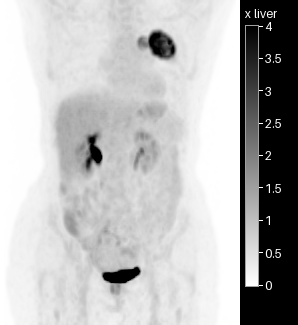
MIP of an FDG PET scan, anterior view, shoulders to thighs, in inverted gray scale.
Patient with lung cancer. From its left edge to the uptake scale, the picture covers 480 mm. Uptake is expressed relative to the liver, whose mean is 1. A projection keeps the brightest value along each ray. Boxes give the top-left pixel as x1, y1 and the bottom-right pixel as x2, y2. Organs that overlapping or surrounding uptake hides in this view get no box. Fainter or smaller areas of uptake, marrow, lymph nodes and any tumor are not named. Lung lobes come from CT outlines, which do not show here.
[{"structure": "heart", "location": "x1=104 y1=62 x2=166 y2=105", "uptake": "up to 1.0 x liver"}, {"structure": "liver", "location": "x1=55 y1=90 x2=155 y2=195", "uptake": "around 1.1 on the scale as projected"}, {"structure": "left kidney", "location": "x1=128 y1=124 x2=162 y2=183", "uptake": "up to 2.5 x liver"}, {"structure": "right kidney", "location": "x1=69 y1=127 x2=104 y2=188", "uptake": "peak above the display maximum of 4 x liver"}, {"structure": "bladder", "location": "x1=97 y1=267 x2=141 y2=285", "uptake": "peak above the display maximum of 4 x liver"}]
Increased uptake in the left lung field, in or next to the upper lobe of the left lung covers x1=148 y1=30 x2=176 y2=59 (peak above the display maximum of 4 x liver). There is a focus of increased uptake in the chest, left of the midline (up to 2.3 x liver), at x1=136 y1=37 x2=147 y2=50.